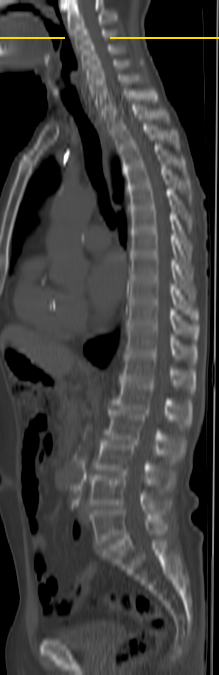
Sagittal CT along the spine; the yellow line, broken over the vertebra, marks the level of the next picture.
The line runs through the body of C3.
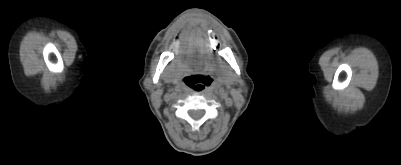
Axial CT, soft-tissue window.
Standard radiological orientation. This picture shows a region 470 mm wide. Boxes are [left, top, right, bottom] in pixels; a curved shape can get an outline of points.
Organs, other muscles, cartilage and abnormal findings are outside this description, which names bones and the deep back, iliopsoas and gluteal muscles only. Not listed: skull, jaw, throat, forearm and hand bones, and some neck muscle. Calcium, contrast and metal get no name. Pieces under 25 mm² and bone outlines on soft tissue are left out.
[{"structure": "C3 vertebra", "location": "[174, 96, 219, 130]"}, {"structure": "left humerus", "location": "[333, 64, 351, 88]"}, {"structure": "right humerus", "location": "[43, 43, 62, 71]"}]